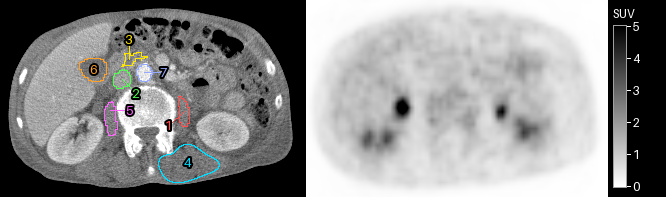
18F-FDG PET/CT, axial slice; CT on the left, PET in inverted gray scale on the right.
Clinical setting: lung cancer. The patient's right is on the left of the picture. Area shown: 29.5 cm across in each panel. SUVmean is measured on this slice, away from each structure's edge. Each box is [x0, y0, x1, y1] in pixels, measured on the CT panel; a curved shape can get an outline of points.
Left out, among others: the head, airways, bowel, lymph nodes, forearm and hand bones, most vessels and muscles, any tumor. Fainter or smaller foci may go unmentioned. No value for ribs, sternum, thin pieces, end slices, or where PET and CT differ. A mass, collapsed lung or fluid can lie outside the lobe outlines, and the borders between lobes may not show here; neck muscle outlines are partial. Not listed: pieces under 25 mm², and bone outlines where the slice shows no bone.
The slice passes through the abdomen.
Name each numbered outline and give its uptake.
1: left psoas muscle
2: IVC, mean SUV 1.0, below the liver
3: pancreas
4: left paraspinal muscles, mean SUV 0.7
5: right psoas muscle, mean SUV 0.8
6: gallbladder, mean SUV 1.1, below the liver
7: aorta, mean SUV 1.3, similar to the liver
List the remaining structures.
Left kidney: [196, 112, 247, 151]; mean SUV 2.0, above the liver
Right kidney: [47, 115, 103, 163]; mean SUV 2.0, above the liver
Liver: [24, 22, 112, 145]; mean SUV 1.3
Right paraspinal muscles: [86, 151, 144, 183]; mean SUV 0.6
Vertebrae (parts of two levels): [118, 87, 175, 157] and [133, 143, 141, 152] and [158, 143, 164, 151]; mean SUV 1.6
Right ribs: [21, 70, 26, 81] and [17, 118, 21, 126]
Left ribs: [267, 61, 274, 72] and [276, 95, 281, 106]
On PET there is increased uptake at [192, 107, 198, 115], in or next to the left kidney (peak above the display maximum of SUV 5). On PET there is increased uptake at [90, 99, 102, 115], in or next to the right kidney (peak above the display maximum of SUV 5).